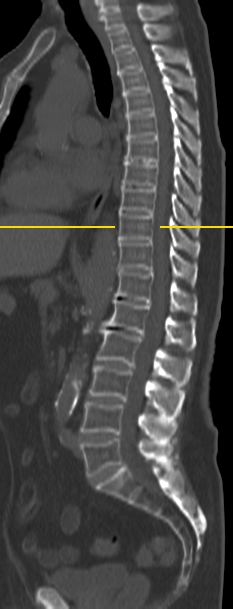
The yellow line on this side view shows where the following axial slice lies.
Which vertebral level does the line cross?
The line crosses the T10 vertebral body.
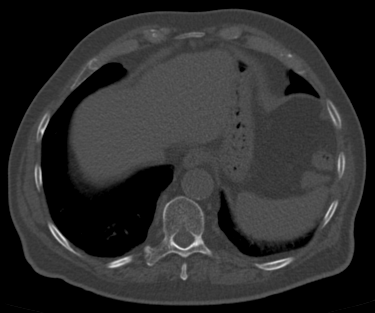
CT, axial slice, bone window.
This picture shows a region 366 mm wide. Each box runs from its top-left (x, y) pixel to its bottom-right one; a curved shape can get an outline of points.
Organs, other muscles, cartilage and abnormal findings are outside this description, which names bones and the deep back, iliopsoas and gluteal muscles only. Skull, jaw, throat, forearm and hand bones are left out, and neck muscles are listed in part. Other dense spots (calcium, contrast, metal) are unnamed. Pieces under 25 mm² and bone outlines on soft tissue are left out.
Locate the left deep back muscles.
At (190, 257) to (247, 282).
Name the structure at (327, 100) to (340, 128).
Left 7th rib.
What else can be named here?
Right 7th rib: (36, 114) to (49, 141)
Left 10th rib: (254, 259) to (292, 270)
Right deep back muscles: (127, 259) to (178, 279)
Part of T9: (181, 262) to (186, 279)
Right 9th rib: (48, 223) to (81, 256)
T10 vertebra: (147, 197) to (218, 265)
Right 8th rib: (34, 165) to (41, 191)
Left 8th rib: (338, 152) to (344, 179)
Sternum: (188, 32) to (200, 36)
Right 10th rib: (108, 256) to (133, 267) and (144, 246) to (150, 255)
Left 9th rib: (321, 202) to (337, 228)
Right 6th rib: (71, 58) to (96, 88)